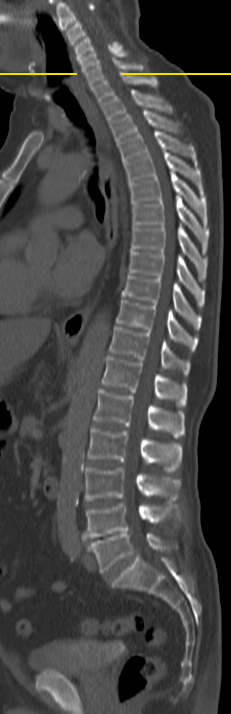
The yellow line on this side view shows where the following axial slice lies.
Level: C6.
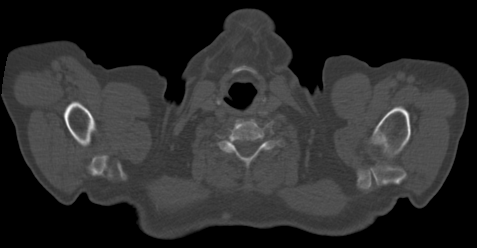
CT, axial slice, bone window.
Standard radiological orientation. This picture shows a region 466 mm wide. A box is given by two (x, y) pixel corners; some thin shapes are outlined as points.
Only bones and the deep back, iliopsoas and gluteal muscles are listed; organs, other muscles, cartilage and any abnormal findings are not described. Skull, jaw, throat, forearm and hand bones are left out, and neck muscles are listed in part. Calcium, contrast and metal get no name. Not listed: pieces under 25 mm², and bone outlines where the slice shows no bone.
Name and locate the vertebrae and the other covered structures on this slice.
Structures:
C6 vertebra: (229, 120)-(273, 140)
Part of C7: outline (224, 140) (230, 141) (237, 153) (244, 158) (251, 157) (264, 141) (282, 140) (283, 145) (261, 148) (246, 165) (234, 151) (221, 150) (218, 143)
Left clavicle: (357, 169)-(371, 188)
Right clavicle: (119, 164)-(125, 177)
Left humerus: (369, 106)-(410, 160)
Right humerus: (63, 101)-(96, 147)
Left scapula: (370, 157)-(405, 184)
Right scapula: (88, 156)-(110, 175)
Left deep back muscles (part): (254, 160)-(280, 188)
Right deep back muscles (part): (206, 158)-(237, 187)